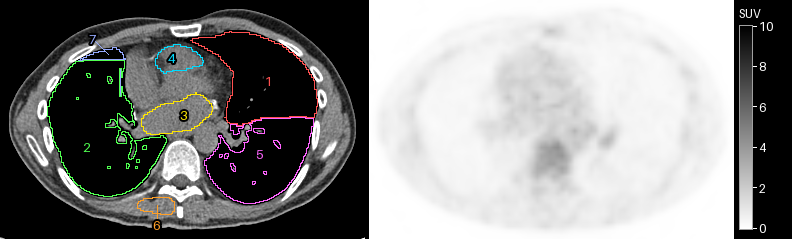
18F-FDG PET/CT, axial view; left: CT; right: PET, darker meaning more uptake.
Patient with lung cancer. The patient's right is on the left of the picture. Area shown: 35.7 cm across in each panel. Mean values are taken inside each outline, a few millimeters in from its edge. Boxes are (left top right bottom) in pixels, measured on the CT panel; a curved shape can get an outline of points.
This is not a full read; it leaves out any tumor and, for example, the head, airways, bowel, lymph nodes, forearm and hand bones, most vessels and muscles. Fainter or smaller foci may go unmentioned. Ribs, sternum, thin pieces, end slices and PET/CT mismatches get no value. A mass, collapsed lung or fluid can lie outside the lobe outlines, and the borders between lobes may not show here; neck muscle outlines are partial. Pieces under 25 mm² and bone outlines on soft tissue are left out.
The slice passes through the chest.
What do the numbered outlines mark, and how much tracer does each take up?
1: upper lobe of the left lung, mean SUV 0.4
2: lower lobe of the right lung, mean SUV 0.4
3: left atrium, mean SUV 1.7
4: right ventricle, mean SUV 1.4
5: lower lobe of the left lung, mean SUV 0.5
6: right paraspinal muscles, mean SUV 0.9
7: middle lobe of the right lung
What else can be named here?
Heart muscle: (183 66 219 93); mean SUV 1.2
Right atrium: (121 61 157 108); mean SUV 1.6
Left ventricle: (180 75 199 96)
Aorta: (193 129 217 154) and (161 80 174 96); mean SUV 2.0
Left paraspinal muscles: (186 198 226 219); mean SUV 0.8
Left scapula: (326 145 333 153)
Right scapula: (28 136 46 164)
Sternum: (170 24 201 35)
Vertebrae (parts of two levels): (163 141 199 180) and (158 184 202 200) and (177 206 182 216); mean SUV 3.4
Right ribs: (69 46 94 62) and (47 77 57 91) and (38 101 46 119) and (44 127 52 153) and (60 169 83 199) and (129 187 152 199)
Left ribs: (280 41 302 56) and (310 67 322 82) and (318 91 325 108) and (312 121 319 148) and (281 166 306 200)